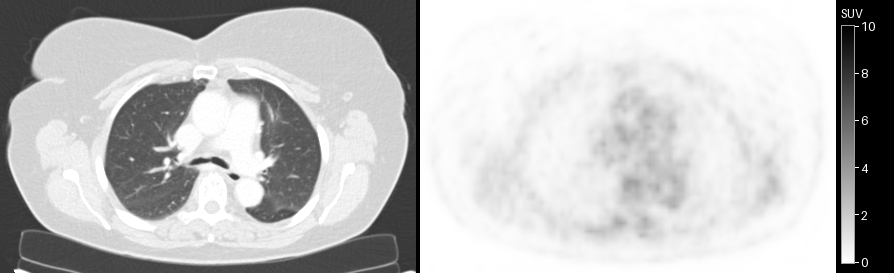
[18F]FDG PET/CT, transverse slice (lung window); CT on the left, PET in inverted gray scale on the right.
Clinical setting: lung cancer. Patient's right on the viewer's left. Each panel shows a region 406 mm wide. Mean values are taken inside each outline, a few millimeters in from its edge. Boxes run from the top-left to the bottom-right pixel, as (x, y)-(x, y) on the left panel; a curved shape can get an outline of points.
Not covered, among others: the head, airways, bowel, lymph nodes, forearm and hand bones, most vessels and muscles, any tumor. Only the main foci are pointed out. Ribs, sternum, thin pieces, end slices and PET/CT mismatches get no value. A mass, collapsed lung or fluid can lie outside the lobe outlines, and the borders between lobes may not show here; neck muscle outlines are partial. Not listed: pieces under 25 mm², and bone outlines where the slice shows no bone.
The slice passes through the chest.
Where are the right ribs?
At (112, 81)-(148, 117) and (96, 158)-(107, 188) and (118, 211)-(155, 230).
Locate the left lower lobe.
At (245, 198)-(295, 222).
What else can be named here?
Right lower lobe: outline (196, 171) (198, 174) (186, 202) (163, 219) (142, 219) (125, 208) (166, 194); SUVmean 0.7
Left ribs: (252, 69)-(291, 94) and (318, 124)-(328, 160) and (289, 195)-(317, 225)
Vertebra: (182, 174)-(232, 224); SUVmean 2.9
Left deep back muscles: (216, 221)-(251, 240); SUVmean 1.8
Left scapula: (320, 163)-(354, 221)
Right deep back muscles: (172, 220)-(206, 239); SUVmean 2.1
Left upper lobe: (229, 78)-(320, 211); SUVmean 0.6
Right upper lobe: (104, 78)-(206, 205); SUVmean 0.5
Sternum: (193, 66)-(216, 78)
Right scapula: outline (66, 170) (76, 172) (83, 197) (89, 206) (106, 222) (108, 227) (85, 204) (77, 185) (64, 176)
Pulmonary artery: (210, 100)-(258, 176); SUVmean 1.9
Aorta: (192, 92)-(226, 134) and (235, 178)-(261, 205); SUVmean 1.9